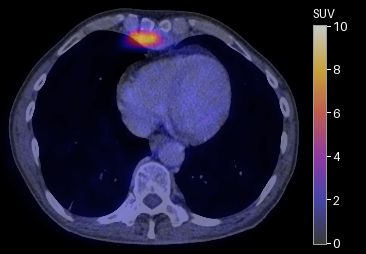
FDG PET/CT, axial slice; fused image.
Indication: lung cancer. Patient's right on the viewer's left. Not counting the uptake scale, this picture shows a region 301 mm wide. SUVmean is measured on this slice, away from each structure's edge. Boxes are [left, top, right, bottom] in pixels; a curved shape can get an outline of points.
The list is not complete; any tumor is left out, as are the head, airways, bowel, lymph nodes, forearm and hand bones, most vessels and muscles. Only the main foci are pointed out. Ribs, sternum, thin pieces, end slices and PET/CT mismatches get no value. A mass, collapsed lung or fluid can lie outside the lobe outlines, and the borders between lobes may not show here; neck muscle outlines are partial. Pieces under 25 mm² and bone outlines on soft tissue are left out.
Chest.
Left lower lobe [176, 99, 281, 217]: SUVmean 0.4. Right lower lobe [33, 108, 149, 215]: SUVmean 0.5. Right middle lobe [33, 31, 144, 120]: SUVmean 0.3. The left upper lobe is at outline 193,36 215,37 245,57 265,76 275,98 250,101 233,112 235,88 229,67 198,41 179,44, SUVmean 0.4. The myocardium is at outline 201,54 212,54 228,67 234,100 223,127 209,138 195,140 172,120 167,105 182,68, SUVmean 1.5. Right atrium [115, 81, 164, 133]: SUVmean 1.6. Left ventricle [176, 61, 226, 130]: SUVmean 1.7. The right ventricle is at [133, 51, 200, 106], SUVmean 1.4. Aorta, [159, 142, 184, 166], SUVmean 1.6. The inferior vena cava is at [127, 127, 151, 136]. The left deep back muscles are at [156, 219, 201, 240], SUVmean 0.8. Right deep back muscles, [107, 219, 148, 237], SUVmean 0.9. The vertebrae (parts of two levels) are at [122, 162, 183, 226] and [149, 219, 154, 237], SUVmean 1.4. The right ribs are at [58, 37, 78, 55] and [33, 74, 44, 90] and [27, 102, 34, 121] and [32, 139, 38, 166] and [47, 193, 72, 220] and outline 131,193 133,200 120,220 116,212 114,221 102,223 99,220 104,216 115,213. Left ribs at [230, 41, 251, 60] and [267, 71, 277, 87] and [279, 99, 288, 116] and [281, 133, 286, 153] and [256, 176, 274, 204] and [178, 205, 218, 224].
Focal uptake in the chest, near the midline, next to the right middle lobe, at [125, 28, 165, 48]: peak SUV 8.4 in this picture.